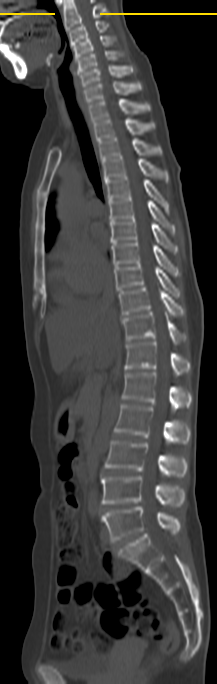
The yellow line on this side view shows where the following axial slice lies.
The line crosses the C2 vertebral body.
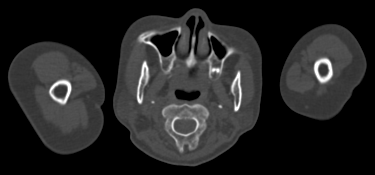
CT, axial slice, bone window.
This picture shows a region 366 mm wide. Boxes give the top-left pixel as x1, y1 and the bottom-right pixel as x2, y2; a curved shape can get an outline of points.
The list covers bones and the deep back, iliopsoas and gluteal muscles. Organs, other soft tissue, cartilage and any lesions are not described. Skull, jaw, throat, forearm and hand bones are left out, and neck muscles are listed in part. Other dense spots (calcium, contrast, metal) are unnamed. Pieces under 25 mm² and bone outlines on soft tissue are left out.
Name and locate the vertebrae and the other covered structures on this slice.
Labeled structures:
C2: x1=162 y1=104 x2=208 y2=152
Left humerus: x1=313 y1=57 x2=332 y2=84
Right humerus: x1=49 y1=79 x2=71 y2=105